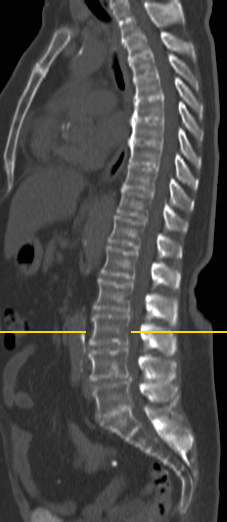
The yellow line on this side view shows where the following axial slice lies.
The line runs through the body of L3.
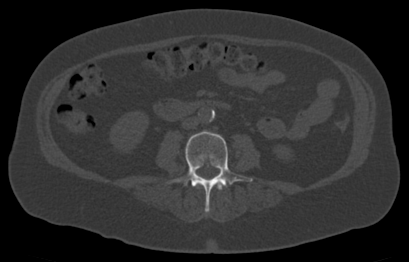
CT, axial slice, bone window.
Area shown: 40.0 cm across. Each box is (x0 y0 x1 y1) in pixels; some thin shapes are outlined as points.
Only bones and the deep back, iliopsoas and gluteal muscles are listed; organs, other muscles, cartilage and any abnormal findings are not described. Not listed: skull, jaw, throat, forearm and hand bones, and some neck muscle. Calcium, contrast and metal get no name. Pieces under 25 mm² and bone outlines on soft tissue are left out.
Labeled structures:
- L3: outline 200,132 216,133 223,138 227,145 228,169 235,175 251,178 250,181 226,181 225,184 217,181 208,195 208,211 204,211 206,190 202,184 172,181 188,174 184,148 189,138
- Left paraspinal muscles: (212 184 276 220)
- Right paraspinal muscles: (138 187 203 220)
- Left psoas muscle: (234 135 257 171)
- Right psoas muscle: (157 132 180 172)